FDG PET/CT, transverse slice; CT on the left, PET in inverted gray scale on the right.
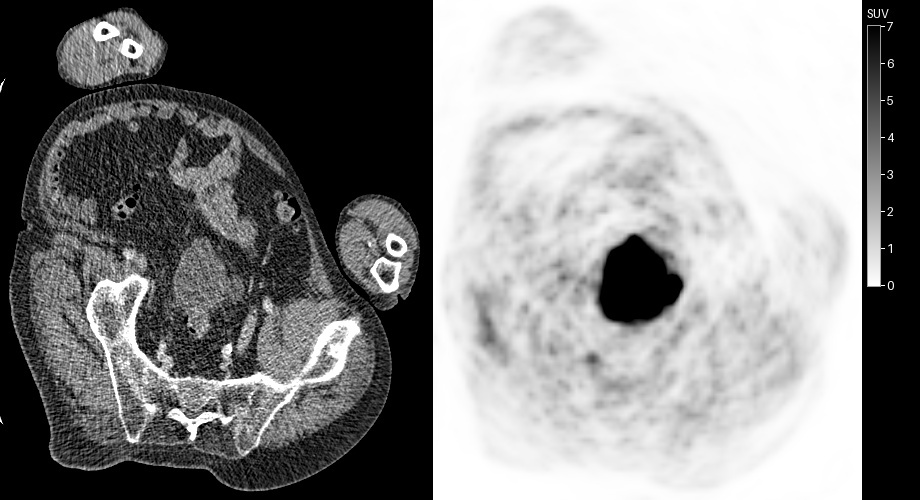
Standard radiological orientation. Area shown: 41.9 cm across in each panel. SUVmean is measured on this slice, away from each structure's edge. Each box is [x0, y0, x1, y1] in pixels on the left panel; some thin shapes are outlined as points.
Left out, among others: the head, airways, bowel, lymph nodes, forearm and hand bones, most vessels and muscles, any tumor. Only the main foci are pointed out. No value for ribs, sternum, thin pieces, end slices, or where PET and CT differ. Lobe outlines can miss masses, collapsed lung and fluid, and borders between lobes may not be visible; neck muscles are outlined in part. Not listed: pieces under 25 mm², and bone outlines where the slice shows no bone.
Pelvic level.
Urinary bladder, [175, 239, 231, 315], peak over SUV 7, where the scale ends. Left iliac artery: [262, 297, 272, 311]. Right iliac artery at [124, 249, 133, 259]. Left iliac vein, [237, 305, 258, 353], SUVmean about 2.5. Right iliac vein at [134, 254, 146, 271]. Left deep back muscles, [199, 426, 229, 456], SUVmean about 0.7. Right deep back muscles [148, 418, 183, 445]: SUVmean about 0.6. The right gluteus maximus is at [74, 412, 116, 444], SUVmean about 0.6. The left gluteus medius is at outline 359,360 367,363 363,390 344,413 284,447 267,445 265,435 285,409 300,402 307,394 326,392 340,382, SUVmean about 0.9. Right gluteus medius, [31, 269, 109, 407], SUVmean about 1.9. Left gluteus minimus at [348, 342, 356, 353]. Right gluteus minimus, outline 67,277 75,283 79,307 101,346 101,353 83,341 63,310 59,291, SUVmean about 1.5. Left iliopsoas [257, 295, 338, 376]: SUVmean about 1.4. Right iliopsoas, [85, 246, 129, 277], SUVmean about 1.6. The left hip bone is at outline 350,318 358,321 360,333 347,346 343,370 327,381 311,382 297,388 289,401 273,414 259,435 258,444 246,454 240,454 234,437 237,423 253,404 259,388 253,375 263,372 283,382 304,364 311,342 322,326 330,321, SUVmean about 1.6. The right hip bone is at [87, 272, 149, 442], SUVmean about 1.6. Sacrum, [139, 354, 258, 437], SUVmean about 1.4.
Increased uptake in or close to the urinary bladder lies at [165, 234, 250, 324]; peak over SUV 7, where the scale ends.